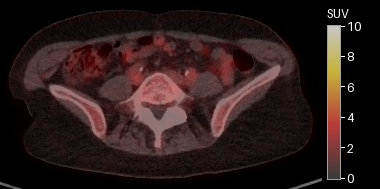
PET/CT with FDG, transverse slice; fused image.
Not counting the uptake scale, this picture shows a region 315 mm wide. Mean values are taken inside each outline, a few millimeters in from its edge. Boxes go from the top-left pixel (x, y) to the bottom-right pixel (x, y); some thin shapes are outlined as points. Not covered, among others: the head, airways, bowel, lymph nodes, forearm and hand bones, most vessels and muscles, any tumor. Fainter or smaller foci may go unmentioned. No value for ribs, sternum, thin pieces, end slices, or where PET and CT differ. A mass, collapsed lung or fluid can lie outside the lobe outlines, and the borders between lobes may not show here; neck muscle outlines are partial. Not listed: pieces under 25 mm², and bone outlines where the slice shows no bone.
Level of the iliac crests.
On this slice:
Left iliac artery: (184, 68) to (195, 77)
Right iliac artery: (130, 62) to (144, 73)
Left iliac vein: (166, 70) to (186, 84)
Right iliac vein: (131, 73) to (141, 83)
Left deep back muscles: (164, 126) to (208, 153); SUVmean about 0.6
Right deep back muscles: (108, 119) to (152, 154); SUVmean about 0.7
Left gluteus medius: outline (263, 86) (268, 87) (266, 95) (229, 121) (234, 107) (245, 96); SUVmean about 0.7
Right gluteus medius: (59, 100) to (87, 123)
Left psoas: (187, 73) to (219, 95); SUVmean about 0.8
Left iliacus: (222, 87) to (237, 97)
Right psoas: (101, 75) to (132, 99); SUVmean about 0.7
Left ilium: outline (276, 65) (279, 66) (277, 74) (242, 97) (229, 111) (220, 134) (214, 136) (211, 122) (218, 103); SUVmean about 1.5
Right ilium: outline (51, 85) (95, 104) (104, 119) (103, 134) (97, 136) (84, 111) (73, 102) (54, 95) (49, 88); SUVmean about 1.7
Vertebra: outline (156, 73) (165, 75) (189, 97) (164, 103) (139, 102) (157, 121) (168, 110) (182, 120) (160, 132) (158, 146) (155, 146) (155, 132) (150, 125) (135, 110) (120, 103) (131, 97) (146, 78); SUVmean about 1.9